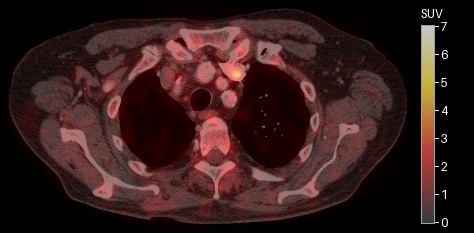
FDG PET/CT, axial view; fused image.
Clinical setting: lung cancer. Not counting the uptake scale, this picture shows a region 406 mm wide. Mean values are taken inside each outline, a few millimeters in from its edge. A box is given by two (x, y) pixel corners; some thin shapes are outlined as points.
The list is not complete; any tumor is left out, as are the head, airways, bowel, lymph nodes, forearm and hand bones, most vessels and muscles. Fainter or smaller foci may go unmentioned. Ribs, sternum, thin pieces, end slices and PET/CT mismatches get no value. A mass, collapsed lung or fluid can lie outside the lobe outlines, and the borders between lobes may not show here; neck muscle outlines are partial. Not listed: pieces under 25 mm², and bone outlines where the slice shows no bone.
The slice passes through the chest.
On this slice:
- Left upper lobe: (233, 64)-(309, 167); SUVmean 0.5
- Right upper lobe: (119, 68)-(194, 166); SUVmean 0.6
- Left deep back muscles: (221, 171)-(250, 193); SUVmean 1.3
- Right deep back muscles: (178, 171)-(211, 195); SUVmean 0.9
- Left clavicle: (229, 38)-(249, 61); SUVmean 1.9
- Right clavicle: (166, 40)-(191, 59); SUVmean 1.7
- Left scapula: outline (341, 124) (357, 125) (358, 130) (340, 139) (334, 159) (315, 179) (316, 194) (289, 194) (280, 201) (281, 192) (300, 189) (332, 158)
- Right scapula: outline (63, 128) (78, 129) (84, 134) (91, 157) (107, 173) (120, 174) (121, 179) (128, 175) (126, 180) (131, 182) (132, 170) (136, 185) (155, 185) (157, 190) (116, 186) (108, 197) (97, 195) (94, 190) (103, 183) (100, 172) (79, 143) (62, 139); SUVmean 1.3
- Sternum: (179, 27)-(241, 50)
- Vertebrae (parts of two levels): (207, 117)-(218, 121) and (201, 124)-(229, 155) and outline (199, 162) (205, 162) (210, 167) (218, 167) (229, 162) (234, 164) (218, 179) (217, 198) (213, 196) (215, 184) (212, 177) (196, 169) (195, 165); SUVmean 2.0
- Right ribs: (130, 47)-(158, 76) and (107, 96)-(120, 116) and (113, 136)-(121, 149) and (129, 161)-(149, 175)
- Left ribs: (258, 47)-(286, 68) and (301, 80)-(314, 99) and (310, 113)-(318, 129) and (301, 144)-(312, 160) and (252, 170)-(281, 180)
A focus of increased uptake lies in the chest, left of the midline, at (231, 70)-(240, 78); peak SUV 4.4 in this picture.